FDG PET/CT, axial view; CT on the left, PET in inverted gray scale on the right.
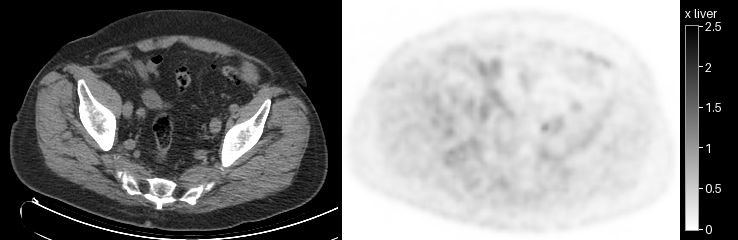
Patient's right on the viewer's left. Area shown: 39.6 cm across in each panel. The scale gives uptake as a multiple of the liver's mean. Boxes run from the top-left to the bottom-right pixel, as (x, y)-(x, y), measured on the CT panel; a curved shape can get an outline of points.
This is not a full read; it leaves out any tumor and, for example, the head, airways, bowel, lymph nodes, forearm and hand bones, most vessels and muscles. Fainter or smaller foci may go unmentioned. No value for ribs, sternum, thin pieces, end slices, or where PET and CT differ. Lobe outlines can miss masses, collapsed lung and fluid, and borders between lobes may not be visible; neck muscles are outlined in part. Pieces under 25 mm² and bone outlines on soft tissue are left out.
Pelvis.
The left iliac artery is at (229, 104)-(237, 110). The right iliac artery is at (137, 109)-(142, 114). Left iliac vein: (209, 117)-(220, 133). Right iliac vein: (123, 103)-(131, 117). Left gluteus maximus (199, 175)-(289, 210): about 0.3 x liver. Right gluteus maximus outline (44, 144) (59, 155) (92, 168) (117, 184) (124, 194) (123, 199) (115, 200) (54, 172) (42, 157) (41, 146): about 0.4 x liver. Left gluteus medius, (232, 108)-(305, 177), about 0.3 x liver. Right gluteus medius, (37, 88)-(97, 163), about 0.4 x liver. The left gluteus minimus is at outline (279, 104) (286, 111) (275, 138) (255, 154) (245, 158) (246, 152) (268, 130) (272, 111), about 0.2 x liver. The right gluteus minimus is at outline (63, 82) (71, 88) (75, 114) (92, 142) (73, 129) (60, 106) (59, 86), about 0.4 x liver. Left iliopsoas muscle, outline (262, 87) (270, 88) (272, 94) (251, 116) (229, 125) (233, 111) (244, 105), about 0.2 x liver. Right iliopsoas muscle, (73, 69)-(121, 113), about 0.5 x liver. The left iliac bone is at (222, 100)-(270, 166), about 0.5 x liver. Right iliac bone (77, 80)-(115, 150): about 0.6 x liver. Sacrum, (144, 178)-(175, 208) and (122, 173)-(140, 194) and (181, 186)-(202, 204), about 0.5 x liver.